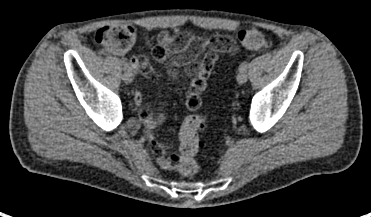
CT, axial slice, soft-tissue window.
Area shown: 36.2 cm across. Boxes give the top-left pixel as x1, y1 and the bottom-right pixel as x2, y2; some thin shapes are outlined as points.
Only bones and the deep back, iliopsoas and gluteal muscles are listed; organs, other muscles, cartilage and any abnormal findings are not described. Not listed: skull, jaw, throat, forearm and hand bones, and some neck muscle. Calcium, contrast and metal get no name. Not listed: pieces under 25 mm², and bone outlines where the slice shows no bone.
Pelvis.
Left iliac bone: x1=250 y1=50 x2=303 y2=131. Right iliac bone at x1=64 y1=50 x2=122 y2=129. Sacrum: outline 143,175 180,184 231,180 222,190 207,191 196,199 194,191 178,191 177,196 172,196 160,186 147,185. Left gluteus maximus: outline 338,123 342,134 339,143 328,153 283,163 248,182 235,183 244,167 272,147 291,143. Right gluteus maximus at outline 32,124 108,152 139,175 142,183 135,185 89,163 39,153 30,140. The left gluteus medius is at x1=275 y1=52 x2=343 y2=140. Right gluteus medius at x1=26 y1=58 x2=75 y2=131 and x1=86 y1=134 x2=97 y2=139. The left gluteus minimus is at outline 312,54 319,55 314,93 296,116 281,123 300,91 307,60. Right gluteus minimus: outline 50,50 57,52 66,82 89,122 75,116 56,94 50,77. The left iliopsoas muscle is at x1=247 y1=35 x2=306 y2=85. Right iliopsoas muscle: outline 66,35 77,38 99,57 119,60 122,66 119,82 112,88 104,85 75,50 64,42.